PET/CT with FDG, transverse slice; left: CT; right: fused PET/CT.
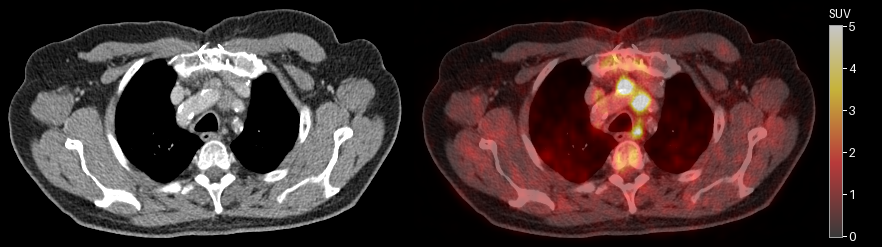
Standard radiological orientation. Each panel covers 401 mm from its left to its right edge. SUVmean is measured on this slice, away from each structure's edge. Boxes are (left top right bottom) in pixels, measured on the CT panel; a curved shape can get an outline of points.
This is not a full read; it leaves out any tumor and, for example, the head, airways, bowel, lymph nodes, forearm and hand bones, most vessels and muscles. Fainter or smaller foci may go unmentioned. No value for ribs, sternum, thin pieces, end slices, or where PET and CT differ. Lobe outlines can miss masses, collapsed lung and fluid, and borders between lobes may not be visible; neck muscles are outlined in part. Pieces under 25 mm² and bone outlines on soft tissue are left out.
The slice passes through the chest.
| Structure | Location | Uptake |
|---|---|---|
| upper lobe of the left lung | (231 75 298 171) | mean SUV 0.7 |
| upper lobe of the right lung | (116 60 201 181) | mean SUV 0.6 |
| left paraspinal muscles | (222 182 252 207) | mean SUV 1.0 |
| right paraspinal muscles | (179 186 210 208) | mean SUV 0.9 |
| left scapula | outline 343,126 350,128 352,134 340,144 329,176 330,184 338,190 326,196 321,183 304,184 280,201 278,198 283,192 316,176 326,167 334,147 334,132 | mean SUV 1.2 |
| right scapula | outline 69,138 81,142 85,165 102,185 130,193 139,207 118,200 106,206 96,204 102,192 84,171 78,152 66,146 | - |
| sternum | (181 45 239 73) | - |
| vertebrae (parts of two levels) | (199 142 229 168) and outline 230,176 235,178 225,185 219,194 221,211 217,213 210,191 196,179 207,180 210,185 219,183 and (197 176 207 179) and (182 185 192 191) | mean SUV 2.5 |
| right ribs | (171 55 187 74) and (119 60 141 91) and (108 135 129 170) and (164 183 180 191) | - |
| left ribs | (236 53 266 80) and (299 112 309 141) and (265 171 286 181) | - |
Focal uptake in the chest, near the midline, at (202 76 236 113): peak above the display maximum of SUV 5. Focal uptake in the chest, near the midline, at (217 121 228 137): peak above the display maximum of SUV 5.